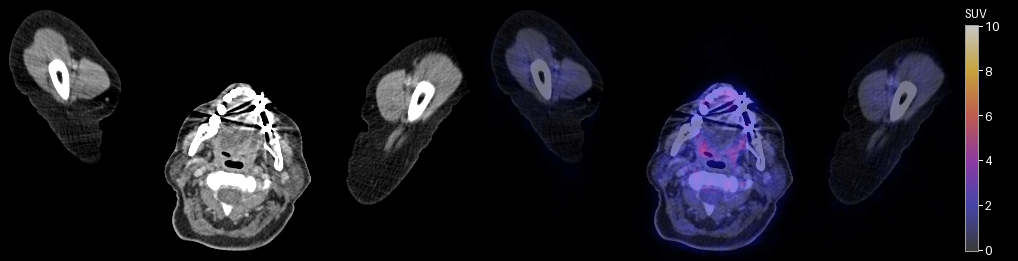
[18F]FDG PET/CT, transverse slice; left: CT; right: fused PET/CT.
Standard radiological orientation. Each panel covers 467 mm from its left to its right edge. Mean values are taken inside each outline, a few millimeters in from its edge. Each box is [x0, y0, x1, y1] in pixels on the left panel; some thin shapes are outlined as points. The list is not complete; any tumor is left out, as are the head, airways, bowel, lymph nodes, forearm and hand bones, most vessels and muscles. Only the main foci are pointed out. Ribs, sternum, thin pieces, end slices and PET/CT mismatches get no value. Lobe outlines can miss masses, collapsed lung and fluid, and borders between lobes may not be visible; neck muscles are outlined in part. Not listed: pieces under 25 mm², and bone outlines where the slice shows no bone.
Level of the upper cervical spine.
Anatomy and uptake:
- Left humerus: [408, 81, 433, 119]; SUVmean about 0.4
- Right humerus: [49, 58, 68, 98]; SUVmean about 0.4
- Cervical vertebrae (parts of two levels): [208, 171, 245, 187] and [248, 176, 254, 190] and [265, 181, 270, 187] and [223, 205, 230, 213]